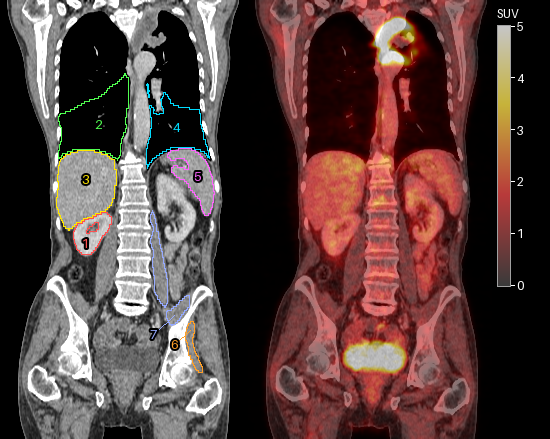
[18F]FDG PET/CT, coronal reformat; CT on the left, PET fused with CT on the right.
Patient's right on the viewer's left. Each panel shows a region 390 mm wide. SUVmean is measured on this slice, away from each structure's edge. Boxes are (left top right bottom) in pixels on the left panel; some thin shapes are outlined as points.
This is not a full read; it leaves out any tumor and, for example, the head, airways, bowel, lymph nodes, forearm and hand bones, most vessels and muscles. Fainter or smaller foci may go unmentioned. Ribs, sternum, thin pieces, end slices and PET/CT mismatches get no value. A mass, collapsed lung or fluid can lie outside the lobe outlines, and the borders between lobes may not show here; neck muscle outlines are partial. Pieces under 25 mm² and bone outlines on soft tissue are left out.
The plane lies in the back part of the trunk.
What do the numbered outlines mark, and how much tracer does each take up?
1: right kidney, SUVmean about 2.0
2: right lower lobe, SUVmean about 0.5
3: liver, SUVmean about 2.1
4: left lower lobe, SUVmean about 0.5
5: spleen, SUVmean about 1.8
6: left gluteus minimus, SUVmean about 0.8
7: left iliopsoas, SUVmean about 0.9
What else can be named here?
Urinary bladder: (95 347 157 369); peak over SUV 5, where the scale ends
Left kidney: (156 173 195 241); SUVmean about 1.9
Left upper lobe: (148 11 198 108); SUVmean about 0.4
Right upper lobe: (59 13 126 113); SUVmean about 0.3
Stomach: (160 156 169 162)
Aorta: (133 53 155 151); SUVmean about 1.7
Left iliac vein: (156 315 159 325)
Pulmonary artery: (151 79 161 100)
Left gluteus maximus: (197 430 199 438)
Left gluteus medius: (194 298 219 374); SUVmean about 0.8
Right gluteus medius: (31 293 58 365); SUVmean about 0.8
Right gluteus minimus: outline 61,308 67,315 69,331 55,357 42,365 41,362 48,357 56,344 60,327; SUVmean about 0.9
Right psoas: (95 212 117 297); SUVmean about 0.9
Right iliopsoas: (68 293 94 318); SUVmean about 1.0
Left ilium and acetabulum: outline 200,285 207,287 211,295 206,295 187,319 184,344 191,361 185,367 176,367 172,370 172,376 175,379 173,387 172,385 159,385 159,375 169,344 170,328 186,314 192,303 192,295; SUVmean about 1.0
Left inferior pubic (ischiopubic) ramus and ischium: (142 396 151 410)
Right ilium and acetabulum: outline 52,276 62,278 67,299 72,309 79,315 86,326 86,342 91,371 90,380 83,376 79,378 75,376 81,364 76,355 66,354 63,350 62,345 70,331 70,319 62,300 53,290 47,288 47,283; SUVmean about 1.0
Right inferior pubic (ischiopubic) ramus and ischium: (96 392 102 406)
Sacrum: (115 304 145 314); SUVmean about 1.6
Right clavicle: (67 0 80 8); SUVmean about 0.8
Left femur: (186 377 220 414) and (170 362 191 384); SUVmean about 0.4
Right femur: (27 366 59 400) and (58 353 81 374); SUVmean about 0.4
Left humerus: (199 0 221 7)
Right humerus: (22 0 48 23); SUVmean about 0.4
Left scapula: outline 197,0 203,6 214,8 211,23 217,67 212,100 210,98 212,68 204,24 196,5 and (183 0 188 3); SUVmean about 0.7
Right scapula: (34 13 51 117) and (57 2 65 16); SUVmean about 0.9
Vertebrae (parts of 10 levels): (101 0 117 7) and (132 0 145 5) and (115 9 135 14) and (115 13 136 29) and (124 30 131 37) and (120 152 140 162) and (121 165 144 181) and (120 186 147 203) and (117 208 149 228) and (117 233 149 252) and (115 255 149 277) and (115 281 149 303); SUVmean about 1.4
Right ribs: (93 0 103 8) and (110 15 114 20) and (65 19 76 27) and (56 41 61 50) and (54 56 58 65) and (56 71 58 80) and (54 86 58 98) and (54 105 58 117) and (57 128 60 140) and (54 152 57 162) and (53 182 56 190) and (56 218 59 228)
Left ribs: (173 9 183 14) and (138 11 141 18) and (190 32 194 40) and (197 53 202 63) and (199 69 203 78) and (199 83 203 93) and (200 99 203 112) and (202 122 206 134) and (209 148 213 158) and (215 180 217 190) and (209 221 212 230)
An area of increased uptake lies in the chest, left of the midline, next to the left upper lobe and the aorta, covering (123 17 166 65); peak over SUV 5, where the scale ends. Focal uptake in the left lung field, in or next to the left upper lobe, at (163 49 168 53): peak SUV 3.1 in this picture.